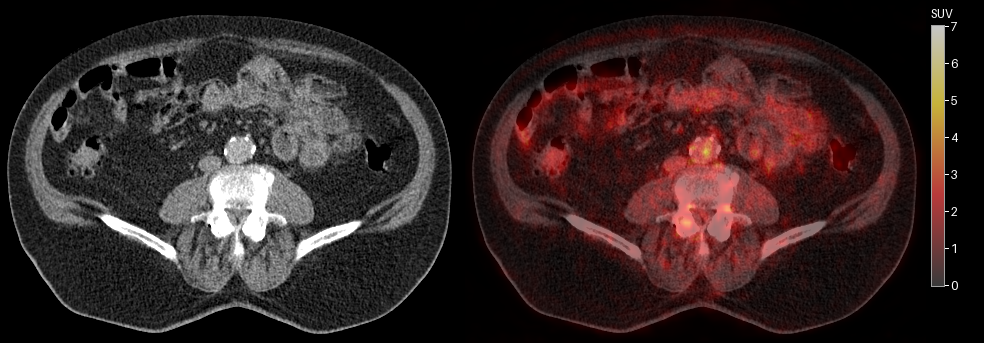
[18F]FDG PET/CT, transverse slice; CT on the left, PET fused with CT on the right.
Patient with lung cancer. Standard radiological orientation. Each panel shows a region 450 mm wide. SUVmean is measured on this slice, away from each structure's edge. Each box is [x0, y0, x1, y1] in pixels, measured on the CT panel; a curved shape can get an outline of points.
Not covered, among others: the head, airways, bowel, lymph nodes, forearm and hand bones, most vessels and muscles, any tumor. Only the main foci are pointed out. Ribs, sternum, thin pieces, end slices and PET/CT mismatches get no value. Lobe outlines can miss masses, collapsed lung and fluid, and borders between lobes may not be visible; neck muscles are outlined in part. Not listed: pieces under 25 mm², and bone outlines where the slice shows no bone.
Level of the iliac crests.
Aorta, [225, 137, 255, 162], SUVmean 3.0. Inferior vena cava [199, 156, 221, 173]: SUVmean 2.3. Left deep back muscles, [245, 240, 290, 289], SUVmean 1.1. The right deep back muscles are at [182, 234, 230, 289], SUVmean 1.2. Right gluteus medius: [126, 237, 138, 242]. Left psoas, [271, 176, 312, 222], SUVmean 1.5. The right psoas is at [162, 177, 205, 222], SUVmean 1.4. Left ilium outline 354,220 361,220 355,230 323,242 296,259 297,243: SUVmean 1.1. The right ilium is at outline 102,213 136,226 172,246 176,251 176,262 136,236 112,229 100,218, SUVmean 1.0. Vertebrae (parts of two levels), [191, 173, 285, 239] and [217, 220, 232, 236] and [243, 223, 253, 238] and [236, 248, 242, 253], SUVmean 1.9.